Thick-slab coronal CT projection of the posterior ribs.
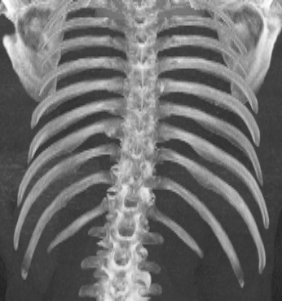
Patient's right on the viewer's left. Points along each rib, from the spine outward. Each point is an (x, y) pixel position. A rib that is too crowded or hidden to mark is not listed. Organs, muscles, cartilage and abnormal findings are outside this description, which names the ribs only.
Right 3rd rib: (109, 5) (89, 6) (69, 10)
Left 3rd rib: (167, 6) (187, 4)
Right 4th rib: (111, 24) (90, 22) (69, 24)
Left 4th rib: (169, 23) (190, 20) (211, 23)
Right 5th rib: (111, 41) (91, 40) (70, 44)
Left 5th rib: (170, 42) (191, 40) (212, 43)
Right 6th rib: (112, 62) (91, 62) (70, 67)
Left 6th rib: (170, 63) (191, 62) (212, 67)
Right 7th rib: (112, 84) (91, 85) (70, 91)
Left 7th rib: (170, 84) (191, 87) (212, 95)
Right 8th rib: (111, 104) (90, 108) (68, 118)
Left 8th rib: (169, 108) (190, 112) (210, 122)
Right 9th rib: (110, 126) (88, 131) (67, 144)
Left 9th rib: (167, 132) (188, 138) (208, 151)
Right 10th rib: (108, 149) (86, 155) (64, 167)
Left 10th rib: (166, 154) (186, 162) (205, 177)
Right 11th rib: (105, 177) (83, 184) (59, 200)
Left 11th rib: (162, 183) (182, 191) (200, 207)
Right 12th rib: (100, 209) (76, 225) (52, 244)
Left 12th rib: (156, 215) (175, 228) (193, 245)